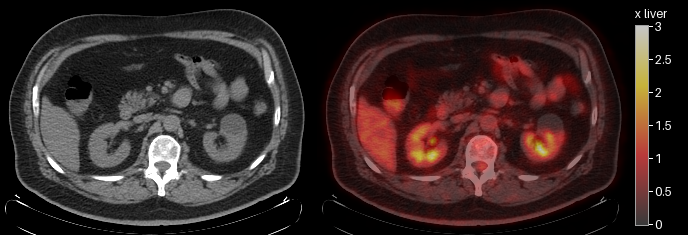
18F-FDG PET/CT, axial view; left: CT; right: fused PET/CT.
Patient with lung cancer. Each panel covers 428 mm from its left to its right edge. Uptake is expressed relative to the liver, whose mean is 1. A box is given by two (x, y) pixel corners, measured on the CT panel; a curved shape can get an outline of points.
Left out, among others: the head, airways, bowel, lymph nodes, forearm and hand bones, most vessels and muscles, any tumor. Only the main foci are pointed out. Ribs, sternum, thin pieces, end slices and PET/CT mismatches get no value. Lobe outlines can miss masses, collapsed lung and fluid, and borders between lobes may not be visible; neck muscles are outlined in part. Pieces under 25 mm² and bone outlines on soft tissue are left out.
The slice passes through the abdomen.
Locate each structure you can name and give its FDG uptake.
On this slice:
- Left kidney: (203, 114)-(247, 161); about 1.0 x liver
- Right kidney: (89, 122)-(130, 166); about 1.6 x liver
- Liver: (40, 96)-(79, 170); here 1.1 times the whole liver's mean
- Pancreas: (126, 92)-(157, 109); about 0.5 x liver
- Aorta: (163, 115)-(180, 130); about 0.7 x liver
- IVC: (134, 114)-(147, 123)
- Left paraspinal muscles: (167, 176)-(227, 203); about 0.3 x liver
- Right paraspinal muscles: (92, 178)-(155, 200); about 0.3 x liver
- Right psoas muscle: (139, 155)-(142, 161)
- Vertebrae (parts of two levels): (145, 136)-(184, 178) and outline (154, 173) (161, 179) (167, 174) (173, 176) (173, 178) (163, 184) (163, 195) (158, 194) (159, 187) (149, 176); about 0.8 x liver
- Right ribs: (33, 89)-(37, 114) and (47, 156)-(62, 172) and (93, 176)-(122, 180)
- Left ribs: (268, 77)-(273, 83) and (275, 107)-(279, 124) and (251, 155)-(264, 168) and (202, 175)-(221, 180)
On PET there is increased uptake at (219, 144)-(229, 154), in or next to the left kidney (peak above the display maximum of 3 x liver). Increased uptake in or close to the right kidney lies at (100, 153)-(104, 158) and (110, 152)-(119, 159); brightest of these: up to 2.6 x liver.